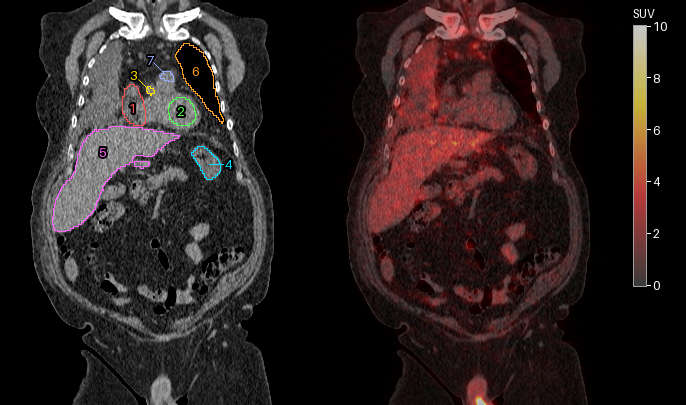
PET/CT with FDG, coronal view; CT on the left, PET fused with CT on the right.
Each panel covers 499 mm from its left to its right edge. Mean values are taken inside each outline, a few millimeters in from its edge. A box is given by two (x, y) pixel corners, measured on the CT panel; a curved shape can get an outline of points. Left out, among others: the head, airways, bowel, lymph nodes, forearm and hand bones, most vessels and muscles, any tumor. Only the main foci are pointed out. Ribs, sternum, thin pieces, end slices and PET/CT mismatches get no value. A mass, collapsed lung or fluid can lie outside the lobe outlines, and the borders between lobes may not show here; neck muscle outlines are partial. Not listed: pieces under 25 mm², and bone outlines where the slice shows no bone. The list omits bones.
The plane lies in the middle of the trunk.
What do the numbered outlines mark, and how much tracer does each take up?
1: right atrium, SUVmean 1.5, below the liver
2: left ventricle, SUVmean 1.4, below the liver
3: aorta
4: stomach, SUVmean 1.4, below the liver
5: liver, SUVmean 2.6 outside the focus
6: left upper lobe, SUVmean 0.6, well below the liver
7: pulmonary artery, SUVmean 1.3, below the liver
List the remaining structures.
Gallbladder: (100, 186)-(116, 200); SUVmean 1.9, below the liver
Pancreas: outline (168, 169) (181, 169) (187, 177) (184, 181) (169, 179) (166, 183) (159, 183) (148, 193) (144, 203) (141, 203) (139, 191) (145, 180) (149, 176) (154, 176); SUVmean 1.9, below the liver
Myocardium: (157, 90)-(201, 130); SUVmean 1.1, below the liver
Right ventricle: (144, 96)-(161, 125); SUVmean 1.8, below the liver
Right ventricular outflow tract at its junction with the pulmonary artery: (157, 77)-(173, 93); SUVmean 1.5, below the liver
Portal and splenic vein: (120, 167)-(125, 171)
Focal uptake in the region below the hip bones, near the midline, at (159, 396)-(170, 404): peak above SUV 10, the top of the scale. There is a focus of increased uptake in the liver (peak SUV 5.2 in this picture), at (154, 139)-(162, 145). There is a focus of increased uptake in the chest, near the midline (peak SUV 4.6 in this picture), at (156, 43)-(159, 48). Focal uptake in the chest, right of the midline, next to the right atrium, at (114, 101)-(119, 108): peak SUV 4.2 in this picture.